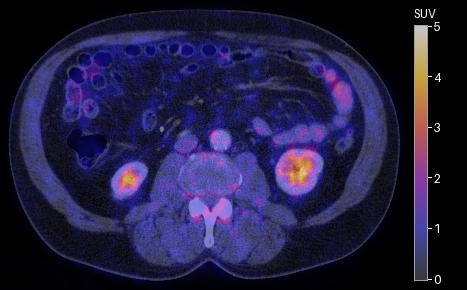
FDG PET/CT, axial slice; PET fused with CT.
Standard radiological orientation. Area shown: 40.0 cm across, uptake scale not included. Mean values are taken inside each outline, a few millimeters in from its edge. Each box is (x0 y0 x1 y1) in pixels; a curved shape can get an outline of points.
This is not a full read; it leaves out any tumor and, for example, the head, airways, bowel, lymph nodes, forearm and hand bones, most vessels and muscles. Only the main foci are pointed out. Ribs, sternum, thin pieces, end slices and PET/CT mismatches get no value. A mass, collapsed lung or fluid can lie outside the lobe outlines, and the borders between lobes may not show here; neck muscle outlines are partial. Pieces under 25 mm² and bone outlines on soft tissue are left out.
The slice passes through the abdomen.
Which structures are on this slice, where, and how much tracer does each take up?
Outlined structures:
Left kidney: (275 149 323 194); SUVmean about 2.5
Right kidney: (112 161 146 198); SUVmean about 2.4
Aorta: (210 130 229 149); SUVmean about 1.3
Inferior vena cava: (175 135 197 152); SUVmean about 1.2
Left deep back muscles: (217 210 280 260); SUVmean about 0.8
Right deep back muscles: (137 212 202 262); SUVmean about 0.8
Left psoas: (237 153 268 200); SUVmean about 0.9
Right psoas: (150 153 182 201); SUVmean about 1.0
Vertebrae (parts of two levels): (189 198 197 214) and (220 198 231 215) and outline 197,202 202,202 209,213 218,204 225,207 226,217 217,215 212,223 212,243 209,246 204,243 206,219 202,214 195,214
Increased uptake in or close to the left kidney lies at (299 172 304 179); peak SUV 4.4 in this picture.